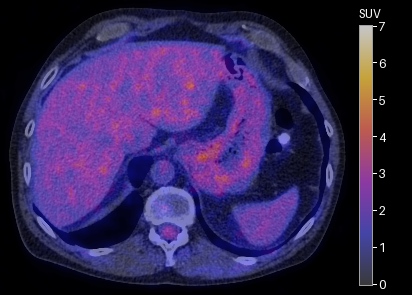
FDG PET/CT, transverse slice; PET fused with CT.
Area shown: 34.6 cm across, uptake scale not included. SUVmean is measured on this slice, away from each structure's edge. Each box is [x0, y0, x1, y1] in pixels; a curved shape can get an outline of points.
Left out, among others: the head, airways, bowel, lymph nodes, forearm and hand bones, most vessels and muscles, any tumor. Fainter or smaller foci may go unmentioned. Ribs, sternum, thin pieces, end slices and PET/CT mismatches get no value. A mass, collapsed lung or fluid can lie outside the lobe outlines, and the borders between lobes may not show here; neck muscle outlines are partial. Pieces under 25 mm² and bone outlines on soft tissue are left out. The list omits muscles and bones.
Level of the lung bases and upper abdomen.
The liver is at [30, 41, 225, 226], SUVmean 2.4. Left lower lobe at outline 294,85 307,93 316,104 327,133 328,151 322,191 321,181 326,153 320,122 and outline 197,210 203,225 218,239 235,249 260,252 260,254 238,254 217,245 204,229 and [306, 209, 316, 220]. Right lower lobe outline 134,195 140,199 140,212 131,231 120,240 89,248 69,243 58,232 69,235 96,226 and [131, 158, 150, 183]: SUVmean 0.4, well below the liver. The spleen is at [232, 185, 299, 245], SUVmean 2.1, similar to the liver. Stomach [178, 52, 271, 192]: SUVmean 2.4; within 1 cm of its outline or inside it: peak SUV 4.4 in this picture. Aorta, [151, 159, 174, 183], SUVmean 1.8, below the liver. The inferior vena cava is at [124, 135, 148, 152], SUVmean 1.9, below the liver.